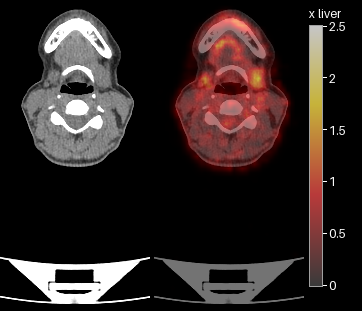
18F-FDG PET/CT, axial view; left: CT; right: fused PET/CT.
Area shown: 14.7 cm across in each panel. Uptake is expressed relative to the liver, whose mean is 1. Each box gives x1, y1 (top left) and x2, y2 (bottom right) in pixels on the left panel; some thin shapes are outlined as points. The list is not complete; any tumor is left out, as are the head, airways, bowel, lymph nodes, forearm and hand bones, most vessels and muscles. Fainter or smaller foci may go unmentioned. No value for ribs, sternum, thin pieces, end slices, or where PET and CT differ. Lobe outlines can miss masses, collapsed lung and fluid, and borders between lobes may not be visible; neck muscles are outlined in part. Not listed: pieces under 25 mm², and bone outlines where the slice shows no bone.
Level of the middle cervical spine.
Cervical vertebrae (parts of two levels) at x1=67 y1=101 x2=86 y2=114 and outline 53,112 57,113 73,130 81,129 90,119 98,115 101,119 100,128 87,126 80,132 70,132 63,124 53,123.
A focus of increased uptake lies at the level of the middle of the neck, left of the midline, in front of the spine, at x1=99 y1=73 x2=106 y2=84; peak uptake 1.8 times the liver's mean.